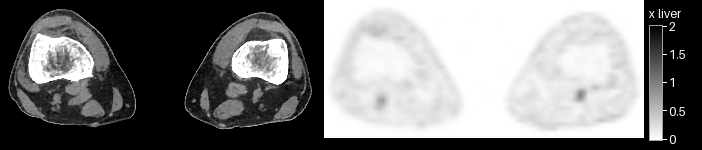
18F-FDG PET/CT, axial view; CT on the left, PET in inverted gray scale on the right.
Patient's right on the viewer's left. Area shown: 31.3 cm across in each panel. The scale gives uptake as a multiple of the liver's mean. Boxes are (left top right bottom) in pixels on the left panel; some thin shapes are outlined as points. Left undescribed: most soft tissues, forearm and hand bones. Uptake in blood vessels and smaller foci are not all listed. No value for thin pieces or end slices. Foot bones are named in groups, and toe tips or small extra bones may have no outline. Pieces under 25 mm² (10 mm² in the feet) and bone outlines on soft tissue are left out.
At or near the knees.
[{"structure": "left femur", "location": "(232 38 288 83)", "uptake": "mean uptake 0.1 times the liver's"}, {"structure": "right femur", "location": "(28 34 93 83)", "uptake": "mean uptake 0.1 times the liver's"}]